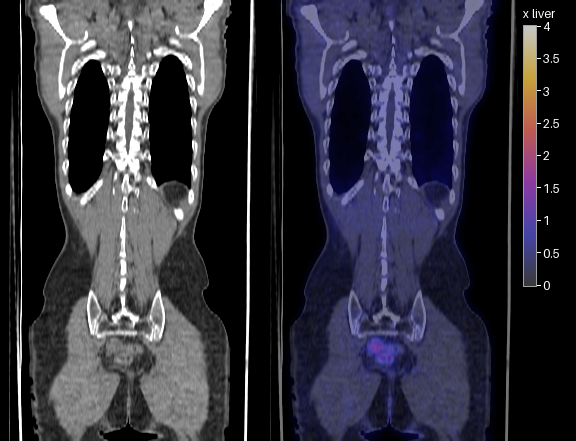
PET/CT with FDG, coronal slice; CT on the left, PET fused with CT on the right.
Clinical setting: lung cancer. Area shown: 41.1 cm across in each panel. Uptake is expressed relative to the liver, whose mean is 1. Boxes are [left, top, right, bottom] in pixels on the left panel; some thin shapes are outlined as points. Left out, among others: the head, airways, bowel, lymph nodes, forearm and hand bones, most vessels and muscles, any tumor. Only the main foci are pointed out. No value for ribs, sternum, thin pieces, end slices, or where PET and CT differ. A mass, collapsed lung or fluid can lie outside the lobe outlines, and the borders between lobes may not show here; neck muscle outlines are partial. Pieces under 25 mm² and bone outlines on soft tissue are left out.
The plane lies in the back part of the trunk.
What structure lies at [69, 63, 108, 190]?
Right lower lobe, mean uptake 0.2 times the liver's.
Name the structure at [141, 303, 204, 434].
Left gluteus maximus, mean uptake 0.2 times the liver's.
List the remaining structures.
Left deep back muscles: [127, 185, 170, 312] and [135, 16, 151, 68]; mean uptake 0.3 times the liver's
Left lower lobe: [149, 56, 191, 184]; mean uptake 0.3 times the liver's
Left scapula: outline 205,0 221,0 221,2 211,13 208,21 197,31 203,56 203,90 202,93 198,93 198,84 201,80 199,44 196,40 192,40 191,37 188,40 187,37 185,40 184,37 177,37 175,28 178,25 178,30 181,34 189,34 190,31 194,31 204,15; mean uptake 0.3 times the liver's
Vertebrae (parts of 16 levels): [128, 22, 131, 27] and [131, 38, 133, 43] and [130, 47, 133, 55] and [146, 53, 150, 58] and [128, 59, 134, 71] and [112, 66, 120, 74] and [123, 66, 149, 83] and [113, 81, 129, 96] and [133, 81, 145, 96] and [115, 97, 126, 108] and [134, 97, 141, 108] and [115, 109, 124, 130] and [133, 113, 140, 130] and [113, 128, 124, 149] and [130, 128, 143, 149] and [112, 150, 140, 171] and [114, 172, 116, 180] and [135, 172, 140, 180] and [122, 175, 131, 193] and [135, 188, 138, 196] and [122, 197, 126, 212] and [120, 216, 124, 237] and [120, 238, 125, 255] and [121, 260, 125, 274] and [120, 278, 125, 290]; mean uptake 0.5 times the liver's
Right scapula: outline 42,6 54,6 59,27 66,38 70,38 71,41 77,41 80,38 82,41 86,31 87,34 85,43 71,43 68,49 65,50 61,75 61,83 66,88 63,96 59,96 59,69 65,41 59,31 53,27 52,22 48,21 40,12; mean uptake 0.3 times the liver's
Sacrum: [95, 303, 152, 340]; mean uptake 0.3 times the liver's
Right deep back muscles: [80, 178, 120, 315] and [109, 22, 128, 71]; mean uptake 0.4 times the liver's
Left ilium: [149, 291, 164, 337]; mean uptake 0.3 times the liver's
Right gluteus maximus: [53, 297, 116, 431]; mean uptake 0.3 times the liver's
Left ribs: [170, 41, 175, 43] and [154, 47, 172, 55] and [174, 53, 191, 68] and [151, 63, 157, 74] and [187, 75, 194, 90] and [146, 78, 151, 90] and [144, 94, 148, 105] and [190, 97, 195, 112] and [142, 113, 147, 121] and [191, 119, 195, 130] and [144, 128, 148, 137] and [192, 141, 196, 152] and [144, 150, 150, 159] and [191, 166, 196, 177] and [147, 175, 155, 187] and [189, 191, 193, 202] and [175, 210, 182, 218]
Right ribs: [82, 41, 93, 49] and outline 97,50 102,50 104,53 103,58 87,58 86,62 72,74 73,66 78,62 78,59 84,59 85,56 91,56 92,53 96,53 and [102, 66, 110, 71] and [67, 78, 75, 93] and [108, 78, 114, 87] and [111, 94, 115, 102] and [66, 100, 71, 115] and [111, 109, 115, 121] and [64, 119, 69, 133] and [107, 128, 112, 140] and [63, 138, 67, 152] and [103, 150, 111, 159] and [63, 160, 68, 174] and outline 96,181 101,181 98,190 96,190 90,199 86,200 86,202 81,202 86,191 89,191 90,188 96,184 and [66, 185, 71, 196]
Right ilium: [87, 291, 100, 331]; mean uptake 0.3 times the liver's